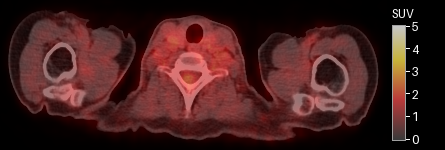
PET/CT with FDG, transverse slice; PET fused with CT.
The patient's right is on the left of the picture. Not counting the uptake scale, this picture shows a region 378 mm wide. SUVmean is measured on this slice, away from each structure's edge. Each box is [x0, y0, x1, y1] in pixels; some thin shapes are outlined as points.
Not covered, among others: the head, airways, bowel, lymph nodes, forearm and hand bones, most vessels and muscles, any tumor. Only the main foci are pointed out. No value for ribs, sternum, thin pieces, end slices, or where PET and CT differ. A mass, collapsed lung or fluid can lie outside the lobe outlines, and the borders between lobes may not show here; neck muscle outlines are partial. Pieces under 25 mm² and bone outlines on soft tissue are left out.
Lower neck.
The left thyroid lobe is at [202, 31, 213, 48]. Right thyroid lobe at [172, 28, 186, 47]. Left deep back muscles (part) [196, 90, 218, 114]: SUVmean about 1.0. Right deep back muscles (part), [158, 84, 180, 111], SUVmean about 1.0. The left clavicle is at [290, 94, 314, 112]. Right clavicle: [70, 90, 86, 104]. The left humerus is at [311, 54, 348, 97], SUVmean about 0.4. The right humerus is at [43, 42, 76, 84], SUVmean about 0.4. The left scapula is at [314, 95, 343, 111], SUVmean about 0.7. Right scapula, [43, 82, 73, 99], SUVmean about 1.0. Cervical vertebrae (parts of two levels), [181, 52, 200, 57] and outline 178,60 187,66 204,61 209,70 218,65 227,68 224,69 228,72 213,77 195,93 188,114 178,84 169,74 158,69, SUVmean about 1.6.